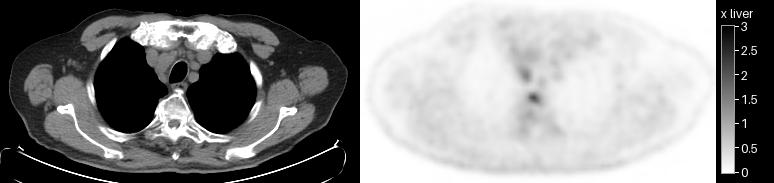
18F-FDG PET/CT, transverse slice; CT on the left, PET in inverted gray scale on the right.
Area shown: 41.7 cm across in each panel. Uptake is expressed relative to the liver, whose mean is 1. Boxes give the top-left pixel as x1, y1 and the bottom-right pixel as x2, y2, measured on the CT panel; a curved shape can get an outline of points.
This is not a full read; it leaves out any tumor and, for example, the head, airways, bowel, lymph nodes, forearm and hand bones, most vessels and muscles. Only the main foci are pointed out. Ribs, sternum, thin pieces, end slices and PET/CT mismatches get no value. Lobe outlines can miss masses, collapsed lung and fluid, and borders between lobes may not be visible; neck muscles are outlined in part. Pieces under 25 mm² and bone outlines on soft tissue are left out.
The slice passes through the chest.
Upper lobe of the left lung, x1=188 y1=54 x2=254 y2=132, about 0.2 x liver. Upper lobe of the right lung x1=95 y1=39 x2=166 y2=132: about 0.2 x liver. The left paraspinal muscles are at x1=178 y1=138 x2=199 y2=154, about 0.3 x liver. The right paraspinal muscles are at x1=145 y1=137 x2=169 y2=155, about 0.3 x liver. Left clavicle at x1=195 y1=38 x2=208 y2=48. Right clavicle: x1=155 y1=37 x2=169 y2=46. Left scapula: outline 282,107 294,107 295,112 284,116 276,129 254,147 252,155 226,156 229,148 249,145 270,132 277,123. Right scapula: outline 68,104 72,105 77,125 82,132 99,144 120,151 122,155 107,157 98,145 86,138 76,127 74,118 69,113 62,113 58,110 59,106. Sternum at x1=155 y1=21 x2=208 y2=41. Vertebrae (parts of two levels) x1=161 y1=91 x2=189 y2=117 and x1=148 y1=116 x2=201 y2=142 and x1=173 y1=153 x2=178 y2=158: about 1.1 x liver. Right ribs at x1=100 y1=39 x2=115 y2=59 and x1=88 y1=84 x2=94 y2=104 and x1=149 y1=114 x2=161 y2=127 and x1=101 y1=128 x2=133 y2=141. Left ribs at x1=251 y1=63 x2=261 y2=85 and x1=249 y1=102 x2=259 y2=121 and outline 190,115 207,132 227,138 223,142 205,139 190,125 188,121.